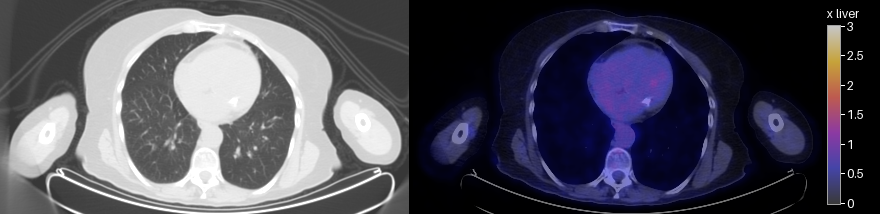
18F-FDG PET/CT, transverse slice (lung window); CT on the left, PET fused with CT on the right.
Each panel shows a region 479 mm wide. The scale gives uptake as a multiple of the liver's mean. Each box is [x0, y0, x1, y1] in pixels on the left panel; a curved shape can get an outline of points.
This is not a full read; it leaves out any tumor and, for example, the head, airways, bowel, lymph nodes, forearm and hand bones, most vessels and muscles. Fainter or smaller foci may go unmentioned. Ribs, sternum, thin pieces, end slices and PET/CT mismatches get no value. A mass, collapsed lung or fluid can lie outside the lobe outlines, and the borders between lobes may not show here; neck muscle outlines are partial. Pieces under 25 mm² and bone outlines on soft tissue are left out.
Chest.
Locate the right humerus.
At [40, 123, 54, 142].
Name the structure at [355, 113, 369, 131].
Left humerus.
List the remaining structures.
Myocardium: outline 243,55 256,62 260,72 260,84 253,102 244,110 234,112 232,110 247,99 254,86 255,73 252,65 248,61 242,61 228,75 217,79 212,86 210,82 228,63
Right deep back muscles: [172, 186, 199, 197]
Left atrium: [193, 92, 229, 119]; mean uptake 0.8 times the liver's
Vertebrae (parts of two levels): [192, 148, 217, 182] and [192, 180, 217, 191]
Left deep back muscles: [209, 189, 238, 200]
Aorta: [201, 126, 222, 146]; mean uptake 0.7 times the liver's
Right middle lobe: [122, 32, 214, 95]; mean uptake 0.2 times the liver's
Left lower lobe: [219, 103, 295, 189]; mean uptake 0.2 times the liver's
Right lower lobe: [120, 82, 200, 182]; mean uptake 0.2 times the liver's
Right ribs: [127, 54, 138, 67] and [118, 82, 123, 92] and [116, 101, 120, 114] and [119, 125, 123, 142] and [129, 161, 149, 186] and [177, 170, 193, 184]
Left ribs: [255, 41, 267, 54] and [287, 77, 294, 88] and [296, 98, 301, 109] and [295, 115, 299, 128] and [288, 139, 293, 157] and [217, 171, 224, 182] and [253, 179, 274, 194]
Right atrium: [173, 61, 208, 105]; mean uptake 0.7 times the liver's
Sternum: [195, 22, 224, 32]
Right ventricle: [194, 45, 243, 81]; mean uptake 0.7 times the liver's
Left upper lobe: outline 244,40 258,47 276,65 291,88 295,104 278,102 250,109 259,95 262,76 260,64; mean uptake 0.2 times the liver's
Left ventricle: [213, 62, 254, 108]; mean uptake 0.7 times the liver's